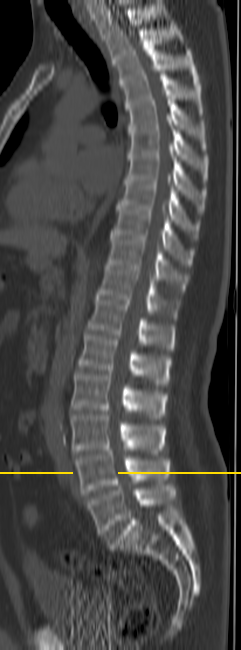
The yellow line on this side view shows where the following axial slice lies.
The line crosses the L4 vertebral body.
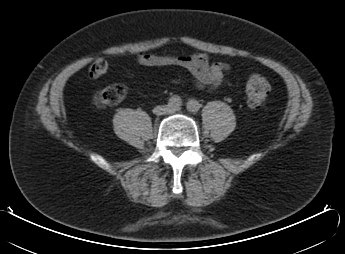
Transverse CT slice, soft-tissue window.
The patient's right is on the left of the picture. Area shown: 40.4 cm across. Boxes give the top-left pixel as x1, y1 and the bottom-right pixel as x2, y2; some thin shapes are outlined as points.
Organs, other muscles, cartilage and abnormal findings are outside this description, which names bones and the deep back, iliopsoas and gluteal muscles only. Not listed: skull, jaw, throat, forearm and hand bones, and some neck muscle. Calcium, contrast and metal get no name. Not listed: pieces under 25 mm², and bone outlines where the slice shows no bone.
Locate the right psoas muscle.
At x1=114 y1=110 x2=152 y2=147.
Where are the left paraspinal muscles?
At x1=184 y1=163 x2=230 y2=205.
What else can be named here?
Right paraspinal muscles: x1=123 y1=165 x2=170 y2=204
L4: x1=148 y1=115 x2=201 y2=192
Left psoas muscle: x1=202 y1=102 x2=233 y2=140
Right iliac bone: x1=92 y1=156 x2=104 y2=164